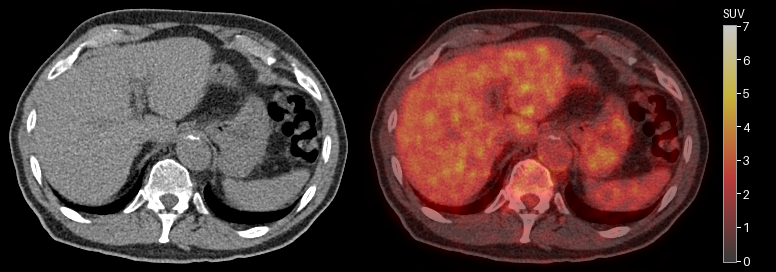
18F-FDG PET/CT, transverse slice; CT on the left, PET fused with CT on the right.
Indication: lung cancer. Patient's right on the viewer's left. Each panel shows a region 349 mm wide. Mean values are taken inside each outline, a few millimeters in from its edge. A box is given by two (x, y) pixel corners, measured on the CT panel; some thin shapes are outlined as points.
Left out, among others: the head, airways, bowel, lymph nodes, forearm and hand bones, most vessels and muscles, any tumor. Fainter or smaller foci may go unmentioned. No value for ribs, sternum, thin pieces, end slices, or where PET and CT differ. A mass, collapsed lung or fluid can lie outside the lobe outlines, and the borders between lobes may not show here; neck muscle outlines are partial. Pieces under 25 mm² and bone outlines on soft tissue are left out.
Level of the lung bases and upper abdomen.
On this slice:
Liver: (34, 36)-(212, 201); mean SUV 2.9
Lower lobe of the left lung: outline (205, 187) (221, 206) (238, 212) (291, 211) (269, 222) (233, 222) (216, 214) (208, 205)
Lower lobe of the right lung: outline (139, 181) (138, 191) (120, 209) (104, 214) (96, 212) (96, 210) (109, 206) (129, 193)
Spleen: (222, 169)-(309, 211); mean SUV 2.2, below the liver
Stomach with its contents: (205, 95)-(271, 177) and (208, 62)-(237, 85); mean SUV 2.5, similar to the liver
Aorta: (176, 135)-(210, 169); mean SUV 2.0, below the liver
IVC: (144, 133)-(155, 140)
Portal or splenic vein: (135, 84)-(143, 111)
Left paraspinal muscles: (171, 219)-(235, 246); mean SUV 0.8
Right paraspinal muscles: (93, 215)-(160, 240); mean SUV 0.8
Vertebrae (parts of two levels): (145, 159)-(192, 209) and (159, 215)-(174, 242); mean SUV 2.7
Right ribs: (48, 64)-(63, 78) and (27, 109)-(35, 129) and (30, 156)-(40, 183) and (124, 190)-(146, 212) and (61, 207)-(89, 222)
Left ribs: (304, 80)-(320, 98) and (324, 136)-(329, 160) and (298, 186)-(315, 209) and (192, 193)-(207, 213) and (239, 227)-(267, 237)